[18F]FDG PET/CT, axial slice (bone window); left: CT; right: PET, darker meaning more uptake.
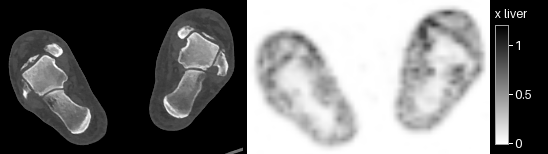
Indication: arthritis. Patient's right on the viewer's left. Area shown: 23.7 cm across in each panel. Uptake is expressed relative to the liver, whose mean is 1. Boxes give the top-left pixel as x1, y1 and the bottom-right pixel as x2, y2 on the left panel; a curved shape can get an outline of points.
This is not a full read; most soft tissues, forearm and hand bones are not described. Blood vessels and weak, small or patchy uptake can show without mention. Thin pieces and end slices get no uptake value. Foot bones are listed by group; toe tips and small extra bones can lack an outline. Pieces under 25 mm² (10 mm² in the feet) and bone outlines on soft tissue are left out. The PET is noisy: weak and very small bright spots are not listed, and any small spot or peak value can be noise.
Ankle or foot level.
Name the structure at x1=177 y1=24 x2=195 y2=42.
Left tibia.
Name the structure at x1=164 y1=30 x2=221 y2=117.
Left tarsal bones, about 0.1 x liver.
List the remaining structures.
Right tarsal bones: x1=21 y1=53 x2=92 y2=134; about 0.1 x liver
Right tibia: x1=42 y1=43 x2=63 y2=60 and x1=22 y1=56 x2=34 y2=66
Right fibula: x1=21 y1=79 x2=34 y2=100
Left fibula: x1=214 y1=50 x2=227 y2=75